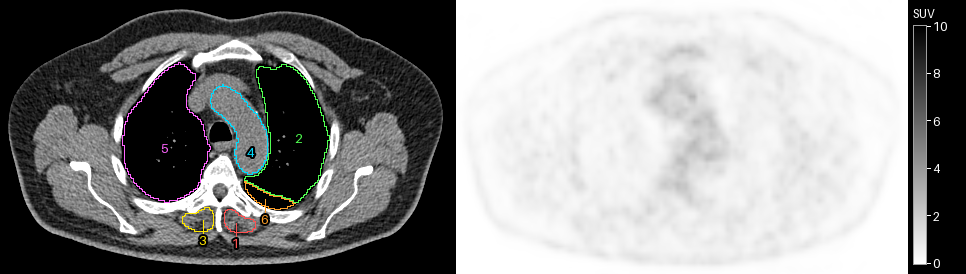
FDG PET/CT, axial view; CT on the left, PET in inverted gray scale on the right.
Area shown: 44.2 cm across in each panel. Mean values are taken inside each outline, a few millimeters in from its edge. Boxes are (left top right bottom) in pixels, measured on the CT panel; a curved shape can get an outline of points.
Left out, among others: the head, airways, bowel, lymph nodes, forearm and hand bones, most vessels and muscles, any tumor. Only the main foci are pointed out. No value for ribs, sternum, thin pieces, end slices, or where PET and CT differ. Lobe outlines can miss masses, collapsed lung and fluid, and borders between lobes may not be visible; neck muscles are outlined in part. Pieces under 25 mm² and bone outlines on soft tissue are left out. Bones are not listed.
The slice passes through the chest.
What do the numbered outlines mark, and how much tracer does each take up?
1: left deep back muscles, SUVmean about 0.7
2: left upper lobe, SUVmean about 0.6
3: right deep back muscles, SUVmean about 0.8
4: aorta, SUVmean about 1.9
5: right upper lobe, SUVmean about 0.5
6: left lower lobe